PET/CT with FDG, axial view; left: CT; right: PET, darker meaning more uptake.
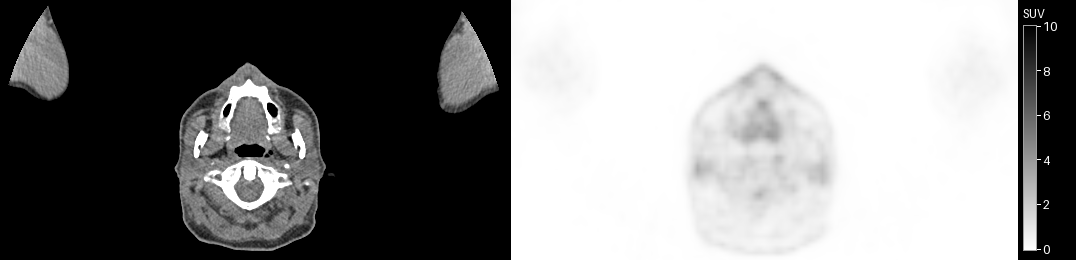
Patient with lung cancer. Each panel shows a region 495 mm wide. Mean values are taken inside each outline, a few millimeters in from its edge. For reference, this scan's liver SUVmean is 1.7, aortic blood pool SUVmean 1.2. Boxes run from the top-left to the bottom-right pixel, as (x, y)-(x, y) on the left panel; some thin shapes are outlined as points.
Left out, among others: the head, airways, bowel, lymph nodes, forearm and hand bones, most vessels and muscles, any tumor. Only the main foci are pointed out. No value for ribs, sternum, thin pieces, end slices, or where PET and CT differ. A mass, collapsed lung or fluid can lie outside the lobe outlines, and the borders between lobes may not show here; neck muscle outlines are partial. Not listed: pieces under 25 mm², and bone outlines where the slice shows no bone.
Level of the upper cervical spine.
[{"structure": "cervical vertebrae (parts of two levels)", "location": "outline (246, 160) (285, 174) (290, 184) (278, 187) (267, 201) (253, 209) (245, 209) (232, 201) (219, 184) (205, 179) (206, 174) (217, 171) (213, 176) (220, 182) (223, 179) (221, 173) (226, 168) and (245, 166)-(254, 179)", "uptake": "SUVmean 1.6"}]
Focal uptake at the level of the upper neck, near the midline, in front of the spine, at (230, 100)-(269, 141): peak SUV 3.8 in this picture. A focus of increased uptake lies at the level of the upper neck, over 4 cm in front of the spine, at (259, 72)-(270, 81); peak SUV 3.2 in this picture. Focal uptake at the level of the upper neck, far right of the midline, at (184, 163)-(193, 174): peak SUV 3.2 in this picture. A focus of increased uptake lies at the level of the upper neck, over 4 cm in front of the spine, at (231, 76)-(240, 84); peak SUV 3.0 in this picture.